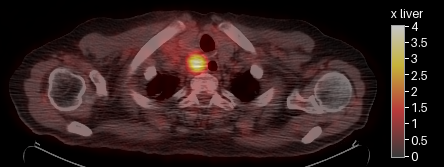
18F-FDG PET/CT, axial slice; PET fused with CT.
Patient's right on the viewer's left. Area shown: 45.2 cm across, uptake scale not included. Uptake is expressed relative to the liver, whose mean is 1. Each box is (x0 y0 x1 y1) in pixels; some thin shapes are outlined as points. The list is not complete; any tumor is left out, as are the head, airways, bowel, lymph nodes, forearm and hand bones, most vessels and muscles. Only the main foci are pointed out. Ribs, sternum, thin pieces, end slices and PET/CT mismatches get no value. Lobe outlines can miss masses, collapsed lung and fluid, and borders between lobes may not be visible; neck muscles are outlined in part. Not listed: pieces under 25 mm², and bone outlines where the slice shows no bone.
The slice passes through the thoracic inlet.
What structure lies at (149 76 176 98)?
Right upper lobe.
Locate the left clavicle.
Outline 228,24 246,38 254,48 254,53 242,47 225,31 224,28.
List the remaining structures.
Vertebrae (parts of two levels): (191 73 217 90) and (178 90 198 107) and (210 92 231 110)
Left deep back muscles: (207 107 230 128); mean uptake 0.4 times the liver's
Left thyroid lobe: (214 36 231 64); mean uptake 0.4 times the liver's
Right deep back muscles: (175 107 198 126); mean uptake 0.3 times the liver's
Left upper lobe: (233 74 255 98)
Left scapula: (287 91 323 113) and (303 127 322 142); mean uptake 0.3 times the liver's
Right humerus: (48 68 85 110); mean uptake 0.2 times the liver's
Left humerus: (313 72 351 113); mean uptake 0.1 times the liver's
Right ribs: (145 66 156 80) and (173 90 185 98) and (133 93 156 107)
Left ribs: (250 54 262 78) and (252 89 273 106) and (222 91 239 105)
Right thyroid lobe: (180 33 197 51)
Right scapula: (90 72 108 100) and (67 121 90 134) and (80 95 92 107)
Right clavicle: outline 176,25 180,28 131,70 131,65 142,48 156,35
A focus of increased uptake lies in the lower neck or upper chest, near the midline, next to the spine and the right thyroid lobe, at (186 52 207 73); peak uptake 3.7 times the liver's mean.